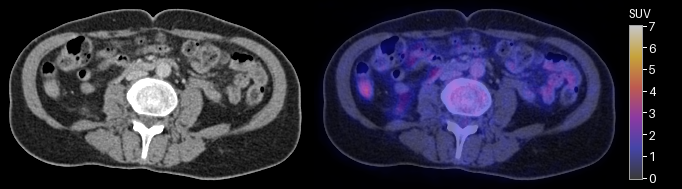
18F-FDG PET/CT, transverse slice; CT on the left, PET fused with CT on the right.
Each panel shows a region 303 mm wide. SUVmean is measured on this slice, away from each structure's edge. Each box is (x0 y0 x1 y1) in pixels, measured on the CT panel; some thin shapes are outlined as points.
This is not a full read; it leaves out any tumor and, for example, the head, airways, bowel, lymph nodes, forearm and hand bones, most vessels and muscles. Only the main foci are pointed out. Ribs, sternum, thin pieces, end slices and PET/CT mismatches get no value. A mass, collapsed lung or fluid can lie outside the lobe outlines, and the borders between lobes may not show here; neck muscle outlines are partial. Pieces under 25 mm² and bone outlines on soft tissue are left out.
Abdomen.
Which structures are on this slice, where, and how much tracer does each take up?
| Structure | Location | Uptake |
|---|---|---|
| aorta | (155 61 171 77) | - |
| inferior vena cava | (126 70 146 80) | - |
| left deep back muscles | (150 133 202 164) | SUVmean about 0.8 |
| right deep back muscles | (89 130 140 160) | SUVmean about 0.7 |
| left psoas | (180 87 200 124) | SUVmean about 0.8 |
| right psoas | (103 84 125 118) | SUVmean about 1.1 |
| vertebra | (127 79 177 115) and outline 135,122 146,128 162,127 162,131 149,139 145,157 141,157 143,138 136,129 133,129 | SUVmean about 1.9 |